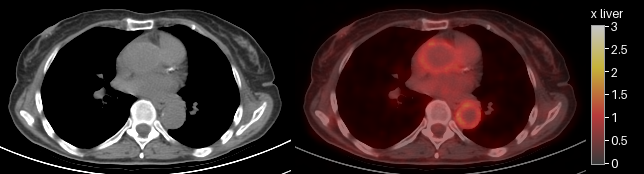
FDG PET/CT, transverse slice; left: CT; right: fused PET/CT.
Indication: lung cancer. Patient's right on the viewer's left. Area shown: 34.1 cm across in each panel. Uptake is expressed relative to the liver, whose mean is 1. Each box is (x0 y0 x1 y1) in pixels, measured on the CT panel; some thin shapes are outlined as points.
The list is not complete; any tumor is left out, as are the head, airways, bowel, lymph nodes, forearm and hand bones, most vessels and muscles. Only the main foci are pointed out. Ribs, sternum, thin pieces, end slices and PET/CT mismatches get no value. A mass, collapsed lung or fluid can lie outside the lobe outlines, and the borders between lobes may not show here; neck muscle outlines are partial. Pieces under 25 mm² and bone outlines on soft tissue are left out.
The slice passes through the chest.
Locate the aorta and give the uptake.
At (125 41 157 71) and (161 105 186 129); mean uptake 0.8 times the liver's.
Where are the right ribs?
At (44 51 55 72) and (36 93 42 112) and (99 120 130 148) and (43 121 53 136) and (61 141 79 154).
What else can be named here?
Right middle lobe: (48 40 118 90); mean uptake 0.2 times the liver's
Left scapula: (236 103 265 134)
Sternum: (129 20 153 29)
Left atrium: (127 74 171 96); mean uptake 0.8 times the liver's
Left upper lobe: (162 26 237 100); mean uptake 0.2 times the liver's
Right scapula: (21 111 33 124)
Junction of the right ventricular outflow tract and the main pulmonary artery: (161 38 183 64)
Right upper lobe: (74 28 141 52)
Vertebrae (parts of two levels): (127 100 155 134) and (150 127 157 135) and (129 133 157 147)
Right deep back muscles: (110 139 137 155); mean uptake 0.3 times the liver's
Left lower lobe: (169 92 238 147); mean uptake 0.2 times the liver's
Left deep back muscles: (146 140 178 156); mean uptake 0.3 times the liver's
Right lower lobe: (42 73 136 148); mean uptake 0.2 times the liver's
Left ribs: (233 67 240 86) and (234 108 241 124) and (155 122 174 142) and (221 131 231 143) and (193 148 210 156)
Right atrium: (117 52 126 68)